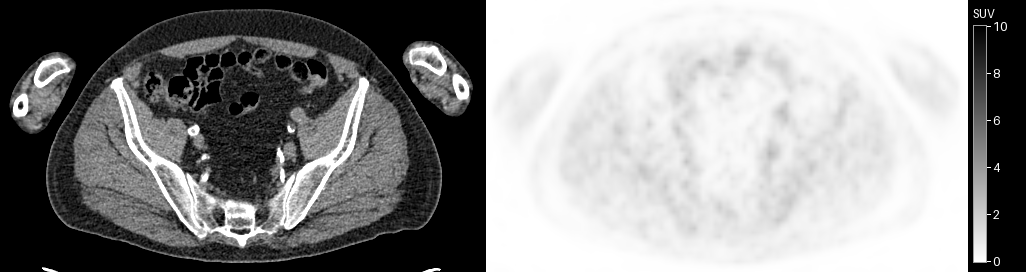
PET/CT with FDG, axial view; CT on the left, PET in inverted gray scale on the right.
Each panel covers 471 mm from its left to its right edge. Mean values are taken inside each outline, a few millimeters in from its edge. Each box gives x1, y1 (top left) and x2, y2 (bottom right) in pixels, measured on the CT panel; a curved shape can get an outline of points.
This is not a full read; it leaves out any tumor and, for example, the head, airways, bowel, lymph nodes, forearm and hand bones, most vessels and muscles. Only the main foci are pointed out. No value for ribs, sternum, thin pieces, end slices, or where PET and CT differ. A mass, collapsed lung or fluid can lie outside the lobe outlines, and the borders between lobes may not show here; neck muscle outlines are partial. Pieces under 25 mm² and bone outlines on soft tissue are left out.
Pelvic level.
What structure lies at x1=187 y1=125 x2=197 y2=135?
Right iliac artery.
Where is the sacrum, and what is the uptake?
Outline 187,177 220,204 221,201 233,201 256,208 254,223 258,227 269,220 272,213 270,201 277,197 290,177 293,181 286,194 282,224 274,232 255,233 241,246 236,238 219,230 209,232 204,229 203,222 195,215 194,194; SUVmean 1.2.
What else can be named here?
Left gluteus medius: outline 384,105 393,111 402,136 402,172 393,183 361,190 321,206 324,194 371,152; SUVmean 0.9
Left gluteus minimus: outline 367,93 373,93 383,105 370,143 356,163 337,172 354,149; SUVmean 0.9
Right ilium: outline 118,77 122,79 123,89 131,102 143,141 164,159 173,162 185,176 193,198 194,218 199,227 197,233 181,221 150,168 130,149 123,111 112,87 112,82; SUVmean 1.4
Left gluteus maximus: outline 386,193 393,194 393,207 377,217 308,243 290,241 297,231 313,224 324,214; SUVmean 0.5
Right gluteus medius: x1=77 y1=104 x2=162 y2=203; SUVmean 1.1
Left iliac vein: x1=284 y1=141 x2=296 y2=158
Left iliopsoas: x1=297 y1=85 x2=356 y2=158; SUVmean 0.9
Right iliac vein: x1=194 y1=134 x2=203 y2=147
Left iliac artery: x1=287 y1=124 x2=294 y2=132
Right gluteus maximus: x1=83 y1=188 x2=189 y2=244; SUVmean 0.7
Right deep back muscles: x1=212 y1=233 x2=233 y2=243
Right iliopsoas: x1=132 y1=97 x2=185 y2=158; SUVmean 0.8
Left ilium: outline 363,77 368,87 360,108 353,149 331,171 302,220 287,229 284,227 286,202 295,177 304,165 334,149; SUVmean 1.5
Right gluteus minimus: outline 109,94 116,101 123,138 148,173 124,160 110,140 104,120 104,101; SUVmean 1.0